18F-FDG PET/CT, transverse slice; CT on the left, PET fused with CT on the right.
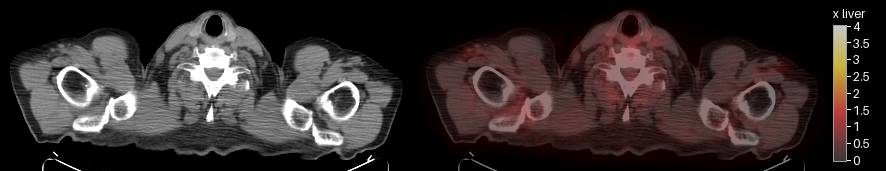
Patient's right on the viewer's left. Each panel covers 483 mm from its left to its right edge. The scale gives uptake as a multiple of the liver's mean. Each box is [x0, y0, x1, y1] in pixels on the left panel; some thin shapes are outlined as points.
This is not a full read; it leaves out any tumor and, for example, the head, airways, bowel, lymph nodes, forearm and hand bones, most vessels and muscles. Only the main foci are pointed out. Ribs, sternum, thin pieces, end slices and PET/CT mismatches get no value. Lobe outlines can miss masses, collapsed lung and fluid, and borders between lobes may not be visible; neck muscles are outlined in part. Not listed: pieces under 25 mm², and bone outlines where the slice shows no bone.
Level of the lower cervical spine.
| Structure | Location | Uptake |
|---|---|---|
| left thyroid lobe | [227, 28, 234, 40] | - |
| right thyroid lobe | [190, 28, 198, 37] | - |
| left deep back muscles (part) | [217, 87, 239, 117] | mean uptake 0.5 times the liver's |
| right deep back muscles (part) | [180, 82, 203, 113] | mean uptake 0.5 times the liver's |
| left clavicle | [283, 99, 311, 129] | mean uptake 0.3 times the liver's |
| right clavicle | [108, 93, 135, 119] | mean uptake 0.4 times the liver's |
| left humerus | [319, 81, 359, 122] | mean uptake 0.1 times the liver's |
| right humerus | [57, 66, 98, 108] | mean uptake 0.2 times the liver's |
| left scapula | [311, 120, 341, 144] | mean uptake 0.2 times the liver's |
| right scapula | [74, 105, 109, 130] | mean uptake 0.4 times the liver's |
| vertebrae (parts of three levels) | [193, 48, 236, 65] and outline 200,61 210,66 204,66 203,72 211,81 217,80 223,74 225,68 219,66 227,62 229,68 240,66 249,72 238,73 234,83 225,83 215,95 209,96 200,80 192,79 188,70 178,67 183,63 199,65 and [243, 82, 248, 89] and [207, 109, 212, 120] | mean uptake 0.6 times the liver's |